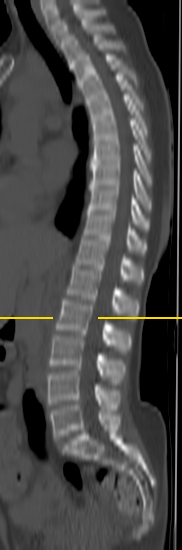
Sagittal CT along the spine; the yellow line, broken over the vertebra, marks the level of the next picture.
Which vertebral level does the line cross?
Level: L2.
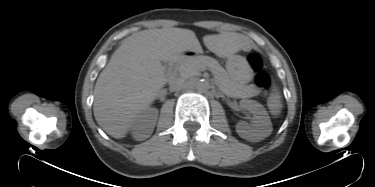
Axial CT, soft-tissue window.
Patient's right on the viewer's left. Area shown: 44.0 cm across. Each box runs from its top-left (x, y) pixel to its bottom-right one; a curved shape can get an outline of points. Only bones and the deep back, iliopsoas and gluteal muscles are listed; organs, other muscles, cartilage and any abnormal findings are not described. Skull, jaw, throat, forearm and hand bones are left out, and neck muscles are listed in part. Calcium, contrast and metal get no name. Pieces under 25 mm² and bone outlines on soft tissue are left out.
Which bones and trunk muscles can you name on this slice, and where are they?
[{"structure": "part of L1", "location": "(188, 151) to (193, 159) and (180, 134) to (186, 141) and (196, 135) to (201, 140)"}, {"structure": "L2 vertebra", "location": "outline (185, 94) (197, 94) (206, 100) (208, 124) (223, 134) (224, 138) (213, 133) (206, 142) (198, 133) (201, 124) (190, 119) (182, 123) (185, 132) (175, 144) (172, 133) (160, 135) (174, 125) (178, 100)"}, {"structure": "left 9th rib", "location": "(279, 71) to (284, 77)"}, {"structure": "left 10th rib", "location": "(284, 89) to (290, 98)"}, {"structure": "left 11th rib", "location": "(279, 121) to (287, 132)"}, {"structure": "right 8th rib", "location": "(97, 58) to (103, 66)"}, {"structure": "right 9th rib", "location": "(90, 72) to (96, 80)"}, {"structure": "right 10th rib", "location": "(87, 96) to (92, 106)"}, {"structure": "right 11th rib", "location": "(98, 129) to (107, 139)"}, {"structure": "left humerus", "location": "(318, 109) to (353, 144)"}, {"structure": "right humerus", "location": "(21, 108) to (59, 134)"}, {"structure": "left deep back muscles", "location": "(197, 137) to (247, 164)"}, {"structure": "right deep back muscles", "location": "(133, 137) to (186, 163)"}, {"structure": "left psoas", "location": "(211, 102) to (227, 129)"}, {"structure": "right psoas", "location": "(159, 101) to (172, 127)"}]